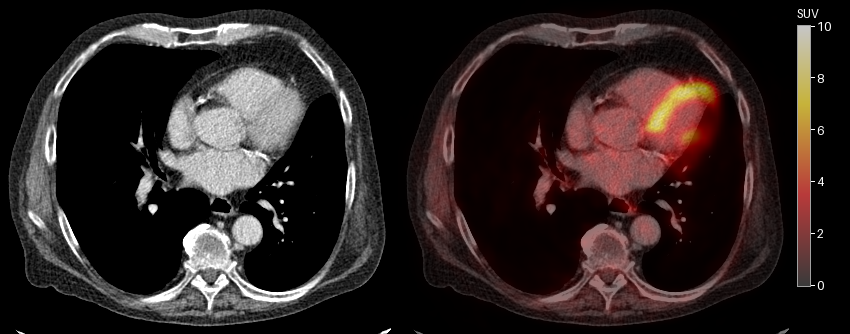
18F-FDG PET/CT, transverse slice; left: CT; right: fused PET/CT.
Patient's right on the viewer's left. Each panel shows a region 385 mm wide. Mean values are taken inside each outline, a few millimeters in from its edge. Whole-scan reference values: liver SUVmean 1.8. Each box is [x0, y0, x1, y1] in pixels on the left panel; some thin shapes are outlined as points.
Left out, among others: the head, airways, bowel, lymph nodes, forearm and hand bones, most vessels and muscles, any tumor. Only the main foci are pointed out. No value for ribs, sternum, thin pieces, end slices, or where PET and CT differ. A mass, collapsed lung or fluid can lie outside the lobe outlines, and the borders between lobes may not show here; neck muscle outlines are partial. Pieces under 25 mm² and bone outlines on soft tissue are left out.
Thoracic level.
| Structure | Location | Uptake |
|---|---|---|
| left lower lobe | [241, 134, 346, 290] | SUVmean about 0.4, well below the liver |
| right lower lobe | [58, 137, 207, 293] | SUVmean about 0.3, well below the liver |
| right middle lobe | [58, 49, 217, 168] | SUVmean about 0.3, well below the liver |
| left upper lobe | [315, 97, 343, 140] | SUVmean about 0.5, well below the liver |
| right upper lobe | [82, 46, 157, 70] | - |
| myocardium | [242, 86, 304, 153] | SUVmean about 5.0, well above the liver |
| left atrium | [184, 149, 260, 194] | SUVmean about 1.8, similar to the liver |
| right atrium | [165, 95, 192, 143] | SUVmean about 1.4, below the liver |
| left ventricle | [273, 106, 287, 125] | - |
| right ventricle | [208, 64, 283, 117] | SUVmean about 1.7, similar to the liver |
| aorta | [193, 109, 237, 147] and [231, 215, 263, 245] | SUVmean about 1.8, similar to the liver |
| left deep back muscles | [216, 291, 257, 310] | SUVmean about 0.8 |
| right deep back muscles | [170, 291, 203, 310] | SUVmean about 0.9 |
| right scapula | [30, 213, 41, 224] | - |
| sternum | [169, 28, 221, 44] | - |
| vertebrae (parts of two levels) | [187, 228, 230, 271] and [191, 275, 204, 284] and [216, 275, 227, 284] and [191, 283, 224, 308] | SUVmean about 1.1 |
| right ribs | [53, 60, 81, 94] and [47, 128, 55, 165] and outline 59,209 66,217 73,237 77,241 77,253 81,260 68,244 62,231 and outline 188,270 191,272 191,278 175,295 163,300 142,301 178,285 | - |
| left ribs | [305, 49, 334, 79] and [341, 92, 351, 125] and [345, 163, 354, 208] and outline 231,269 246,283 267,292 295,291 318,279 300,296 292,299 256,299 245,294 230,279 228,272 | - |
Focal uptake in the chest, left of the midline, at [229, 205, 236, 209]: peak SUV 2.9 in this picture.